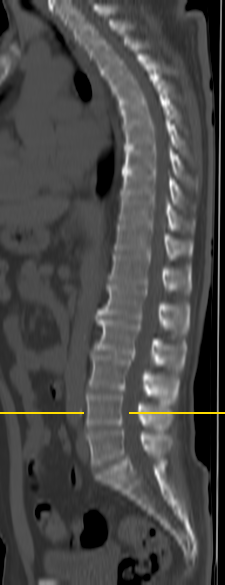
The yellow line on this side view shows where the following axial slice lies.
The line crosses the L4 vertebral body.
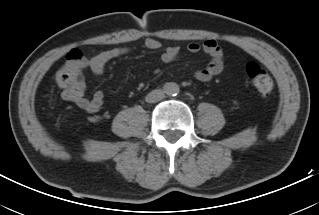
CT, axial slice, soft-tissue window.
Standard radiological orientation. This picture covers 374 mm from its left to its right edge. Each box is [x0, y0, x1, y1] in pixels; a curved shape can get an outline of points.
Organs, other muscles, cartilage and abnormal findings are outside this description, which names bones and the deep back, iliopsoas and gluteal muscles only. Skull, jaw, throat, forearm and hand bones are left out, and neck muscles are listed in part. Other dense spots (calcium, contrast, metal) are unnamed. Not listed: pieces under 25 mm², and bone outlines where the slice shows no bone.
| Structure | Location |
|---|---|
| L4 vertebra | outline 172,100 188,107 194,133 207,141 200,141 194,146 179,146 173,154 173,171 170,172 168,150 157,145 154,138 147,137 152,130 152,114 155,108 160,103 |
| left deep back muscles | [178, 146, 229, 184] |
| right deep back muscles | [116, 146, 167, 187] |
| left psoas | [198, 104, 222, 134] |
| right psoas | [114, 107, 148, 136] |